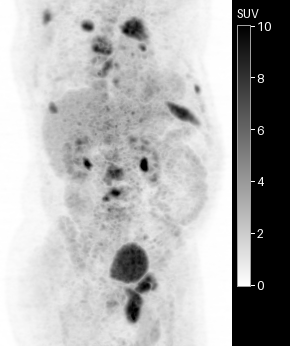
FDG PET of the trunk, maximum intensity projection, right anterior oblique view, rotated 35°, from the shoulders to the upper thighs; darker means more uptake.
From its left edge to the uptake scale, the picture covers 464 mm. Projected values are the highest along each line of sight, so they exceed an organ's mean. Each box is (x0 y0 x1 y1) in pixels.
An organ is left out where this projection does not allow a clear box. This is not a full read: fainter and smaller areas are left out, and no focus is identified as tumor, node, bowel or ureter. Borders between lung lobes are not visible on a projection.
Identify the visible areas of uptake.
Organs that stand out:
Liver: (40 87 173 180); projected value about SUV 2.9
Left kidney: (121 125 166 191); peak over SUV 10, where the scale ends
Right kidney: (57 125 98 190); peak over SUV 10, where the scale ends
Urinary bladder: (107 242 156 294); peak over SUV 10, where the scale ends
An area of increased uptake lies over the left hip bone, covering (123 286 143 323); peak over SUV 10, where the scale ends. A focus of increased uptake lies over the spine, at (101 186 126 202); peak over SUV 10, where the scale ends. Increased uptake over the sternum covers (118 16 149 41) (peak over SUV 10, where the scale ends). Increased uptake over a left rib covers (165 101 198 124) (peak SUV 9.1 in this picture). A focus of increased uptake lies over the spine, at (89 34 114 61); peak SUV 8.9 in this picture. Focal uptake over the spine, at (102 161 125 186): peak SUV 8.9 in this picture.
Further areas of uptake project over the abdomen or pelvis at (106 300 118 306); peak SUV 4.7 in this picture.